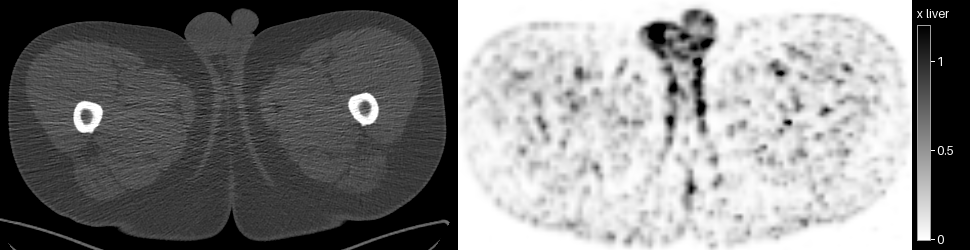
[18F]FDG PET/CT, axial view (bone window); left: CT; right: PET, darker meaning more uptake.
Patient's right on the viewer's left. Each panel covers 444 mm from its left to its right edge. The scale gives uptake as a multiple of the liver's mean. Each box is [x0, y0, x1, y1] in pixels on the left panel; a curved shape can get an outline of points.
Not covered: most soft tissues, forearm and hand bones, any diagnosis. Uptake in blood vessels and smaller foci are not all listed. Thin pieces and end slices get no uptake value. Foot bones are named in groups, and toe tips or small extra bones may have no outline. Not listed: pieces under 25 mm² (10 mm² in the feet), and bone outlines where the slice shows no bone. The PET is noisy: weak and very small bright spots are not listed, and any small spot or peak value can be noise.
Thigh level.
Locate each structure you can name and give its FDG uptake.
[{"structure": "left gluteus maximus", "location": "[348, 152, 380, 185]", "uptake": "mean uptake 0.1 times the liver's"}, {"structure": "right gluteus maximus", "location": "[84, 171, 101, 187]"}, {"structure": "left femur", "location": "[347, 92, 379, 126]", "uptake": "mean uptake 0.3 times the liver's"}, {"structure": "right femur", "location": "[72, 100, 103, 133]", "uptake": "mean uptake 0.3 times the liver's"}]
A focus of increased uptake lies between the thighs, at [186, 22, 220, 58]; peak over 1.2 x liver, where the scale ends. An area of increased uptake lies between the thighs, covering [234, 57, 247, 116]; peak over 1.2 x liver, where the scale ends. A focus of increased uptake lies between the thighs, at [230, 37, 255, 51]; peak over 1.2 x liver, where the scale ends. A focus of increased uptake lies in the left thigh, at [318, 70, 326, 75]; peak over 1.2 x liver, where the scale ends. There is a focus of increased uptake between the thighs (peak over 1.2 x liver, where the scale ends), at [208, 115, 215, 128]. Focal uptake between the thighs, at [220, 31, 233, 40]: peak over 1.2 x liver, where the scale ends. A blood vessel, other physiologic uptake, inflammation or a lesion can look like this.